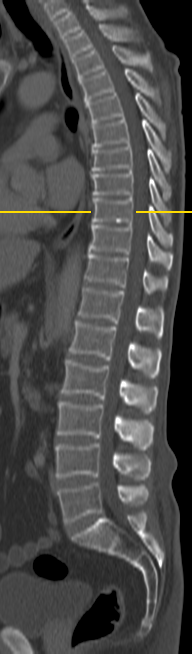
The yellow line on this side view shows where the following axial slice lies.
The slice is at T9.
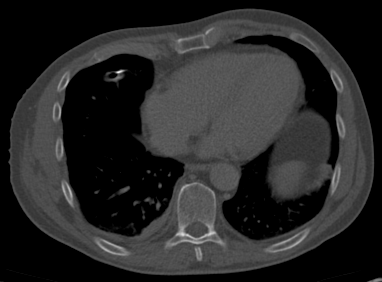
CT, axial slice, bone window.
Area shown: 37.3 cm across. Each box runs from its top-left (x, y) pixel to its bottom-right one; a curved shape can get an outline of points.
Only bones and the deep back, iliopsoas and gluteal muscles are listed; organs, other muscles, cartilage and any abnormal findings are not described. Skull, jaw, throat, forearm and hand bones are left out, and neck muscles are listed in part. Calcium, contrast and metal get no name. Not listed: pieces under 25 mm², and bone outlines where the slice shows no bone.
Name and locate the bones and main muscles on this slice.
[{"structure": "part of T8", "location": "(194, 247) to (201, 260)"}, {"structure": "T9 vertebra", "location": "(165, 182) to (227, 250)"}, {"structure": "left 5th rib", "location": "(291, 33) to (318, 52)"}, {"structure": "left 6th rib", "location": "(331, 70) to (343, 92)"}, {"structure": "left 7th rib", "location": "(336, 114) to (344, 138)"}, {"structure": "left 8th rib", "location": "(331, 165) to (340, 195)"}, {"structure": "left 9th rib", "location": "outline (307, 228) (309, 230) (306, 235) (294, 246) (275, 252) (263, 250) (278, 242) (286, 241)"}, {"structure": "right 5th rib", "location": "(57, 73) to (69, 92)"}, {"structure": "right 6th rib", "location": "(53, 102) to (60, 121)"}, {"structure": "right 7th rib", "location": "(56, 139) to (63, 160)"}, {"structure": "right 8th rib", "location": "(62, 181) to (73, 207)"}, {"structure": "right 9th rib", "location": "(96, 238) to (131, 255)"}, {"structure": "sternum", "location": "(175, 34) to (208, 52)"}, {"structure": "left deep back muscles", "location": "(204, 245) to (252, 263)"}, {"structure": "right deep back muscles", "location": "(144, 245) to (192, 264)"}]